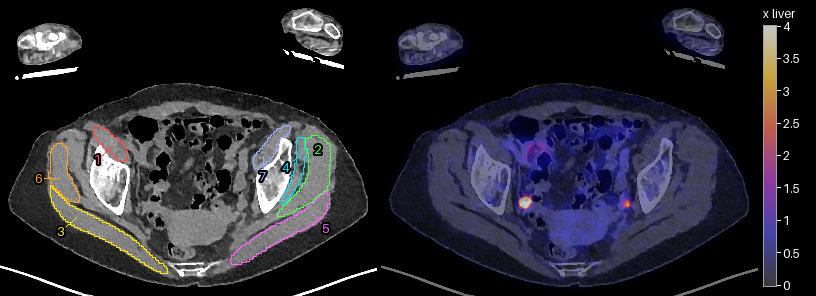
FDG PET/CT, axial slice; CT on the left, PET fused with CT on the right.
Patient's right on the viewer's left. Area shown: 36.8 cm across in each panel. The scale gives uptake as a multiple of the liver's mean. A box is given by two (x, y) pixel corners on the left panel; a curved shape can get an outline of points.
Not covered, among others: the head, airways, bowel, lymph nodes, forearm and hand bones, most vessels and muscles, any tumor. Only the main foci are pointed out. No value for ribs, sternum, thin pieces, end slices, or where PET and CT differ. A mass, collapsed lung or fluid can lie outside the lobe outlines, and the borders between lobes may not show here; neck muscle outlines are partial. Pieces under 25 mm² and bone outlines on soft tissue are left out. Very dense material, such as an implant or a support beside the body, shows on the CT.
Pelvic level.
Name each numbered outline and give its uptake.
1: right iliopsoas, mean uptake 0.3 times the liver's
2: left gluteus medius, mean uptake 0.2 times the liver's
3: right gluteus maximus, mean uptake 0.2 times the liver's
4: left gluteus minimus, mean uptake 0.3 times the liver's
5: left gluteus maximus, mean uptake 0.2 times the liver's
6: right gluteus medius, mean uptake 0.2 times the liver's
7: left iliopsoas, mean uptake 0.3 times the liver's
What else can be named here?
Left external iliac or femoral artery: (239, 146)-(249, 156)
Right external iliac or femoral artery: (122, 140)-(133, 148)
Left external iliac vein: (239, 157)-(247, 170)
Right external iliac or femoral vein: (131, 148)-(141, 162)
Right gluteus minimus: outline (76, 145) (79, 145) (79, 161) (86, 172) (96, 201) (83, 193) (71, 170) (71, 152); mean uptake 0.2 times the liver's
Left ilium: (257, 137)-(291, 213); mean uptake 0.5 times the liver's
Right ilium and acetabulum: (89, 145)-(130, 215); mean uptake 0.4 times the liver's
Coccyx or lowest sacrum: (169, 262)-(213, 275)
There is increased uptake outside the named organs at (137, 195)-(151, 208) and (243, 200)-(249, 207) (highest among them: peak over 4 x liver, where the scale ends).